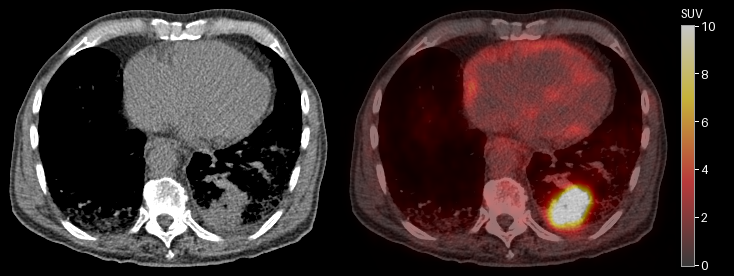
[18F]FDG PET/CT, axial slice; CT on the left, PET fused with CT on the right.
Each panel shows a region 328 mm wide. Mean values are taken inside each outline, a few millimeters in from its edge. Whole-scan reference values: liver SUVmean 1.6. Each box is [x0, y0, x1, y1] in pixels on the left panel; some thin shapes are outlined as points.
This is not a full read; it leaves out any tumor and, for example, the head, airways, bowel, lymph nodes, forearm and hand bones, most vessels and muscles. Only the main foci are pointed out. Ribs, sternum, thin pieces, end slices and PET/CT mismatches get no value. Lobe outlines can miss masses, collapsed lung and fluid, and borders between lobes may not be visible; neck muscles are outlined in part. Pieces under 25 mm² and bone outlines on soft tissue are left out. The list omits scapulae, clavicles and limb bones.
The slice passes through the chest.
Left lower lobe, [188, 112, 300, 190] and [258, 181, 274, 196], SUVmean about 1.2, below the liver. The right lower lobe is at [38, 109, 145, 216], SUVmean about 0.7, below the liver. Right middle lobe [38, 49, 122, 128]: SUVmean about 0.7, below the liver. Left upper lobe [261, 46, 300, 112]: SUVmean about 0.6, well below the liver. Myocardium outline 246,64 256,67 268,78 271,94 267,111 245,136 234,140 215,139 214,133 242,126 257,111 263,97 263,84 253,74 243,74 201,97 193,108 189,97 198,86 223,70: SUVmean about 2.0, above the liver. The left atrium is at [178, 113, 211, 139], SUVmean about 1.8, similar to the liver. Right atrium, [124, 52, 187, 128], SUVmean about 1.8, similar to the liver. Left ventricle [194, 75, 262, 132]: SUVmean about 1.8, similar to the liver. The right ventricle is at [166, 41, 250, 96], SUVmean about 1.7, similar to the liver. The aorta is at [146, 144, 177, 174], SUVmean about 1.8, similar to the liver. Inferior vena cava at [138, 123, 162, 131]. Left deep back muscles [174, 238, 219, 256]: SUVmean about 0.8. The right deep back muscles are at [112, 235, 162, 256], SUVmean about 0.9. Vertebrae (parts of two levels) [144, 178, 187, 229] and [146, 226, 182, 245]: SUVmean about 2.3. The right ribs are at [67, 32, 95, 56] and [34, 90, 40, 112] and [31, 126, 37, 148] and [37, 166, 45, 193] and [131, 208, 147, 232] and [64, 223, 96, 239]. Left ribs: [271, 41, 282, 56] and [301, 92, 308, 112] and [301, 129, 308, 148] and [289, 167, 299, 191] and outline 188,211 198,226 217,236 218,240 206,239 198,235 184,219 and [249, 212, 280, 239].
An area of increased uptake lies in the chest, left of the midline, covering [201, 179, 258, 235]; peak over SUV 10, where the scale ends.